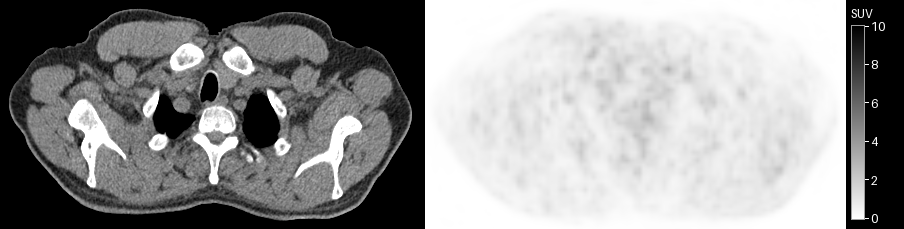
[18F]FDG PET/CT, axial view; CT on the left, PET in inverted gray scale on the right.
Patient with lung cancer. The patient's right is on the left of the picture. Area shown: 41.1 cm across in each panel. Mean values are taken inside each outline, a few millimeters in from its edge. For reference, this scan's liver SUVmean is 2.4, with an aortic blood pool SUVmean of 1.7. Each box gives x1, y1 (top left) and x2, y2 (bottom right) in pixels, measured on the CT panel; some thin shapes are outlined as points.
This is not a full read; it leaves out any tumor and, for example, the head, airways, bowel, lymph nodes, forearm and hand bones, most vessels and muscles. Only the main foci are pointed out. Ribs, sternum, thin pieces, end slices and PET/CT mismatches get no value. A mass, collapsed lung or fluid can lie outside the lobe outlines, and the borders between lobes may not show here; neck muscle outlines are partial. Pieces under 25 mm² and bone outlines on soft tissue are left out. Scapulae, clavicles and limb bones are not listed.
The slice passes through the thoracic inlet.
On this slice:
Left upper lobe: x1=245 y1=96 x2=278 y2=146; SUVmean about 0.7, well below the liver
Right upper lobe: x1=155 y1=98 x2=188 y2=135
Left deep back muscles: x1=220 y1=152 x2=251 y2=182; SUVmean about 0.9
Right deep back muscles: x1=175 y1=147 x2=208 y2=179; SUVmean about 1.2
Vertebra: x1=199 y1=106 x2=234 y2=132 and outline 195,135 205,136 214,146 219,146 225,139 236,139 236,145 226,149 219,158 216,183 209,180 211,161 208,152 192,138; SUVmean about 2.0
Right ribs: x1=143 y1=92 x2=158 y2=115 and x1=149 y1=135 x2=167 y2=149
Left ribs: x1=268 y1=90 x2=285 y2=117 and x1=274 y1=139 x2=288 y2=154